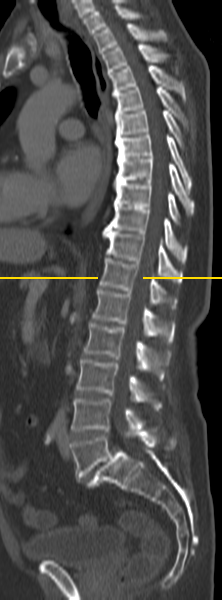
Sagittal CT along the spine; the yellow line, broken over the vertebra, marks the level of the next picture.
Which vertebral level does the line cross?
The line crosses the T12 vertebral body.
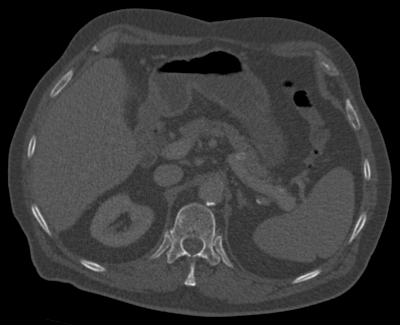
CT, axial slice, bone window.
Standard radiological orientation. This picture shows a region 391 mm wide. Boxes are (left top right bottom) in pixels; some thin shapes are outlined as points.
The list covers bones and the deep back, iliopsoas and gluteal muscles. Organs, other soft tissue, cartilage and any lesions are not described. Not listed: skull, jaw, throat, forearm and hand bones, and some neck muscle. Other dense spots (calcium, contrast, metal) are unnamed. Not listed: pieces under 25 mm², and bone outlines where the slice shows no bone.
| Structure | Location |
|---|---|
| part of T11 | (186 262 194 284) |
| T12 | (167 204 219 264) |
| left rib 8 | (347 111 359 129) |
| left rib 9 | (364 159 369 180) |
| left rib 10 | (349 213 365 243) |
| left rib 11 | (292 270 319 283) |
| left rib 12 | (214 236 231 266) |
| right rib 8 | (50 76 67 97) |
| right rib 9 | (27 136 34 158) |
| right rib 10 | (32 205 51 235) |
| right rib 11 | (81 261 105 271) |
| right rib 12 | (152 234 169 257) |
| left paraspinal muscles | (196 267 266 300) |
| right paraspinal muscles | (115 261 185 289) |